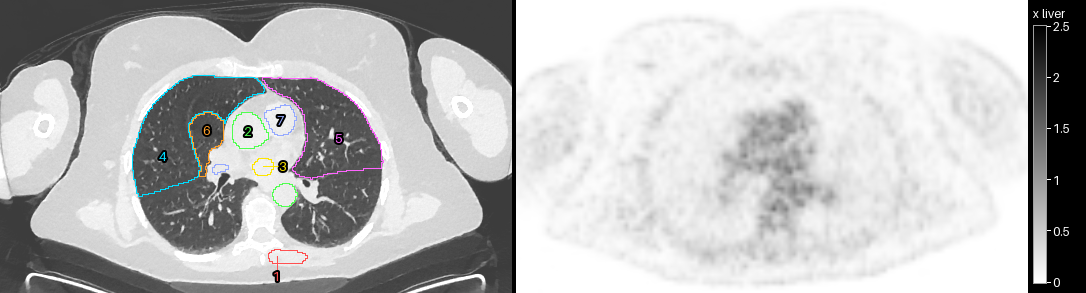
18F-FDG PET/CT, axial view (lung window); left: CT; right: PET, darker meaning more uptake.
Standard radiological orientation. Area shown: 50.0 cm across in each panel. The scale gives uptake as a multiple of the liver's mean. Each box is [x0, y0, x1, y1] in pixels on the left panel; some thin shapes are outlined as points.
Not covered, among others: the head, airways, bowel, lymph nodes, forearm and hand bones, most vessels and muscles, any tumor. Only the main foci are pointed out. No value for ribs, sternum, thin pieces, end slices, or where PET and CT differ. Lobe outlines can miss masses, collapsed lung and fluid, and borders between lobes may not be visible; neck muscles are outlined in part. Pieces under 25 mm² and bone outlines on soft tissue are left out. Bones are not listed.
Thoracic level.
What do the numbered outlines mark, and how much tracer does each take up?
1: left paraspinal muscles, about 0.3 x liver
2: aorta, about 0.9 x liver
3: left atrium
4: upper lobe of the right lung, about 0.1 x liver
5: upper lobe of the left lung, about 0.2 x liver
6: middle lobe of the right lung
7: pulmonary artery, about 0.8 x liver
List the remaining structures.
Lower lobe of the left lung: [281, 169, 381, 248]; about 0.2 x liver
Lower lobe of the right lung: [140, 177, 257, 254]; about 0.2 x liver
Top of the right ventricular outflow tract or start of the pulmonary artery: [266, 102, 283, 109]
Right paraspinal muscles: [223, 250, 257, 266]; about 0.4 x liver